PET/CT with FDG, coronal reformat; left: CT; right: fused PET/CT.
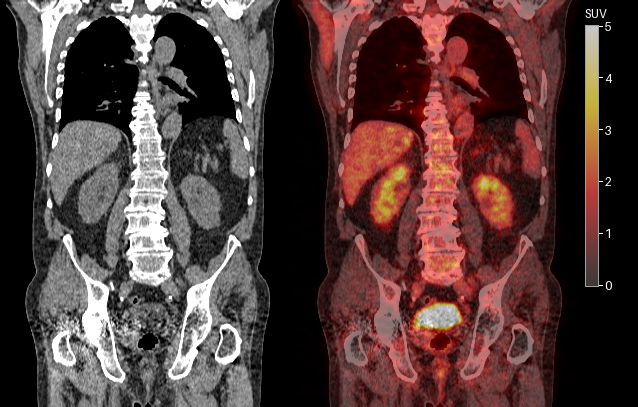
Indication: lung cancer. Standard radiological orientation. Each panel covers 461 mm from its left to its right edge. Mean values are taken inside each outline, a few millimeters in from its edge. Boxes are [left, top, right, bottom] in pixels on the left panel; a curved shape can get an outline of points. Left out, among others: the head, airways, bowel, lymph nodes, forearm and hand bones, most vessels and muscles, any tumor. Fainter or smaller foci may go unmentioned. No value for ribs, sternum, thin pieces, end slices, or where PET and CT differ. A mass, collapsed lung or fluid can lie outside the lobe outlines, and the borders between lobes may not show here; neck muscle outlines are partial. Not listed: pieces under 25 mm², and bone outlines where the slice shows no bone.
The plane lies in the back part of the trunk.
Left kidney [180, 174, 219, 228]: SUVmean 2.5. Right kidney [77, 163, 117, 222]: SUVmean 2.5. Liver, [51, 122, 120, 203], SUVmean 2.0. Left lower lobe [179, 77, 235, 119] and [182, 114, 184, 121] and [180, 105, 182, 110]: SUVmean 0.4. Right lower lobe outline 132,68 135,68 136,72 134,76 129,77 130,80 127,84 125,97 115,98 116,94 124,94 124,91 112,89 113,95 108,91 104,91 98,97 109,96 112,100 104,97 99,102 91,102 86,112 74,117 73,121 65,123 60,130 63,101 81,98 91,92 95,92 101,86 116,81 and outline 116,105 120,106 114,109 114,113 119,116 120,122 121,120 123,122 125,120 126,123 123,124 125,130 111,121 96,117 98,113 111,111 and [88, 113, 94, 117]: SUVmean 0.4. The left upper lobe is at [153, 13, 226, 80], SUVmean 0.4. Right upper lobe [63, 17, 134, 100]: SUVmean 0.4. Pancreas: [209, 158, 217, 170]. The spleen is at [223, 120, 247, 179], SUVmean 1.4. Aorta [155, 38, 175, 65] and [161, 113, 181, 138]: SUVmean 1.6. The left iliac vein is at [162, 278, 177, 295], SUVmean 1.6. Portal and splenic vein at [204, 152, 210, 160]. Pulmonary artery [171, 69, 186, 85]: SUVmean 1.9. Left gluteus medius, [218, 248, 252, 323], SUVmean 0.6. The right gluteus medius is at [41, 246, 76, 329], SUVmean 0.7. Left gluteus minimus [209, 279, 222, 322]: SUVmean 0.7. Right gluteus minimus at [77, 281, 86, 314]. Left psoas [166, 184, 188, 260]: SUVmean 0.8. Left iliopsoas, [187, 251, 224, 282], SUVmean 0.9. Right psoas [107, 184, 128, 260]: SUVmean 0.7. The right iliopsoas is at [80, 253, 107, 278], SUVmean 0.8. The left ilium, acetabulum and ischium are at outline 229,234 235,236 239,245 236,246 217,272 210,285 210,292 207,296 210,325 205,337 195,347 197,352 187,374 177,380 173,380 170,378 168,371 178,355 181,330 185,311 188,307 187,293 192,285 210,276 223,262, SUVmean 0.9. The right hip bone is at outline 65,234 70,234 76,260 84,271 107,287 105,310 109,327 111,328 112,340 114,341 116,361 123,371 121,382 112,380 104,374 100,360 96,355 96,347 90,344 85,335 82,317 88,307 88,289 84,276 77,269 63,243, SUVmean 0.9. Sacrum: [133, 274, 164, 284]. The right clavicle is at [82, 0, 87, 1]. The left femur is at [215, 323, 240, 365], SUVmean 0.4. Right femur, [52, 328, 74, 367], SUVmean 0.4. The left humerus is at [225, 0, 253, 10], SUVmean 0.4. Right humerus, [27, 0, 56, 12], SUVmean 0.4. The left scapula is at [201, 0, 242, 18] and [248, 71, 253, 104], SUVmean 0.8. The right scapula is at outline 58,0 81,0 81,5 77,12 66,12 62,15 53,34 45,84 46,93 51,99 51,106 49,106 45,89 45,53 42,48 43,26 41,13 47,13 56,5, SUVmean 1.1. Vertebrae (parts of 17 levels), [123, 0, 133, 3] and [145, 0, 154, 1] and [145, 0, 166, 10] and [110, 2, 132, 12] and [143, 15, 148, 18] and [129, 17, 153, 35] and [132, 34, 151, 48] and [137, 47, 149, 59] and [140, 60, 146, 63] and [140, 92, 148, 95] and [131, 98, 151, 110] and [135, 111, 155, 123] and [134, 124, 159, 140] and [136, 141, 162, 155] and [133, 158, 162, 173] and [134, 174, 165, 192] and [129, 193, 163, 211] and [127, 212, 163, 233] and [129, 231, 164, 252] and [129, 251, 170, 273], SUVmean 1.9. Right ribs: [117, 15, 128, 25] and [77, 21, 89, 29] and [65, 38, 73, 46] and [60, 51, 66, 59] and [58, 64, 62, 70] and [57, 75, 62, 83] and [56, 88, 62, 98] and [56, 109, 60, 121] and [52, 133, 57, 147] and [47, 163, 50, 175] and [47, 199, 50, 205]. The left ribs are at [166, 2, 174, 7] and [153, 15, 159, 23] and [196, 19, 206, 27] and [214, 36, 220, 44] and [221, 49, 227, 55] and [225, 60, 230, 68] and [227, 73, 233, 83] and [231, 90, 238, 100] and [236, 109, 240, 123] and [244, 137, 248, 149] and [250, 167, 252, 175] and [248, 195, 250, 203].
On PET there is increased uptake at [189, 182, 194, 187], in or next to the left kidney (peak SUV 4.2 in this picture). On PET there is increased uptake at [107, 171, 109, 173], in or next to the right kidney (peak SUV 4.4 in this picture).
There is also increased uptake at [124, 304, 166, 327] (peak above SUV 5, the top of the scale).